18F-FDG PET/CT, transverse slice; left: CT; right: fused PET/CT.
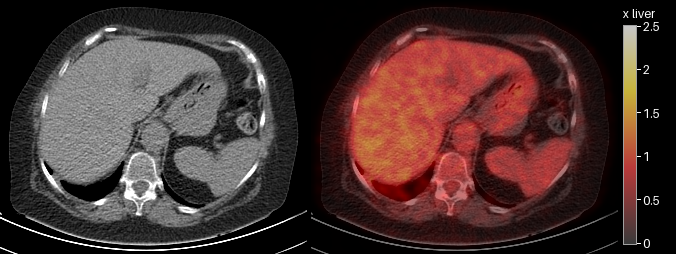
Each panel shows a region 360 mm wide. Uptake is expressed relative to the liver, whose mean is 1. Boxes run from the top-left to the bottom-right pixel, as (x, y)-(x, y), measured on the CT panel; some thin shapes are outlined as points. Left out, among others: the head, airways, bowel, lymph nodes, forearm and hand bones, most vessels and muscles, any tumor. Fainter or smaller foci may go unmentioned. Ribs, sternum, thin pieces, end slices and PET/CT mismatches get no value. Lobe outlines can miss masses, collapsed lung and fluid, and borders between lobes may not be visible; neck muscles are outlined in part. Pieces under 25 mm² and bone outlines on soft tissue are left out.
Lower chest and upper abdomen.
Anatomy and uptake:
Liver: (41, 36)-(219, 182); mean uptake on this slice 1.0 times the whole liver's mean
Left lower lobe: (164, 182)-(183, 203)
Right lower lobe: outline (120, 165) (121, 173) (115, 185) (97, 199) (79, 198) (65, 190) (61, 184) (63, 181) (75, 186) (95, 185) (113, 176)
Spleen: (174, 137)-(259, 195); mean uptake 0.7 times the liver's
Stomach: (168, 72)-(227, 135); mean uptake 0.8 times the liver's
Aorta: (141, 122)-(168, 150); mean uptake 0.8 times the liver's
Inferior vena cava: (131, 109)-(146, 121)
Portal and splenic vein: (136, 78)-(144, 85)
Left deep back muscles: (144, 201)-(186, 225); mean uptake 0.3 times the liver's
Right deep back muscles: (87, 198)-(133, 219); mean uptake 0.4 times the liver's
Vertebrae (parts of two levels): (123, 152)-(158, 197) and outline (132, 193) (138, 197) (142, 197) (146, 194) (153, 197) (143, 202) (140, 214) (136, 214) (137, 206) (135, 202) (125, 197) (125, 195); mean uptake 0.8 times the liver's
Right ribs: (59, 60)-(68, 74) and (42, 95)-(46, 112) and (41, 160)-(59, 190) and (94, 199)-(105, 204)
Left ribs: (258, 72)-(264, 90) and (260, 111)-(264, 125) and (240, 163)-(257, 183) and (158, 181)-(162, 187) and (178, 207)-(197, 212)